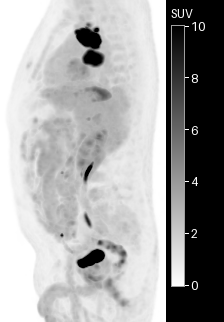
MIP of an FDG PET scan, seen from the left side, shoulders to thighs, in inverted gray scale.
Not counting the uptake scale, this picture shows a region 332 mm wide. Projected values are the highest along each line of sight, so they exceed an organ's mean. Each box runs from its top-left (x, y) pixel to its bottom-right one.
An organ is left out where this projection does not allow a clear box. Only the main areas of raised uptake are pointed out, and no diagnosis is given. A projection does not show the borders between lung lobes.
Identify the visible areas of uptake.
Heart, (39, 48) to (96, 90), peak SUV 4.7 in this picture. Liver, (36, 78) to (126, 162), projected value about SUV 2.9. The urinary bladder is at (71, 239) to (106, 273), peak over SUV 10, where the scale ends. Kidney region, (72, 121) to (110, 180), peak over SUV 10, where the scale ends.
An area of increased uptake lies at the level of the chest, covering (73, 26) to (102, 49); peak over SUV 10, where the scale ends. There is a focus of increased uptake at the level of the chest (peak over SUV 10, where the scale ends), at (82, 49) to (104, 67). A focus of increased uptake lies at the level of the chest, at (85, 21) to (92, 27); peak SUV 6.8 in this picture.
Further increased uptake at (105, 241) to (127, 267), (83, 211) to (92, 228), (105, 277) to (112, 288) and (112, 291) to (118, 298) (brightest of these: peak SUV 8.7 in this picture) lies outside the named organs, though on this projection it may overlap them. There is also increased uptake at (86, 272) to (101, 281) on this projection (peak SUV 6.1 in this picture).